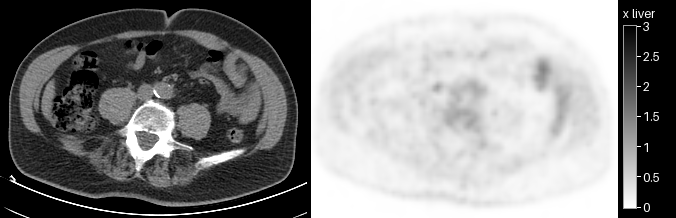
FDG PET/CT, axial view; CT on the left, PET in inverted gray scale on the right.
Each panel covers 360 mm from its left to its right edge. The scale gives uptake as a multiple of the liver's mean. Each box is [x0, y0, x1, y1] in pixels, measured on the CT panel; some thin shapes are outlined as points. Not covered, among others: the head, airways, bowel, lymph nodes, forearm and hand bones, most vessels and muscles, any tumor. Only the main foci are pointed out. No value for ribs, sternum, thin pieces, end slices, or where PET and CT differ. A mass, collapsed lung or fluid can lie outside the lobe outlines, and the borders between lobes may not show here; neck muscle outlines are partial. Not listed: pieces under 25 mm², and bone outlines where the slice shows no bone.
Lower abdomen, at the iliac crests.
Outlined structures:
Liver: [42, 80, 55, 118]
Aorta: [156, 83, 173, 98]
Inferior vena cava: [138, 84, 152, 100]
Left deep back muscles: [146, 160, 193, 187]; mean uptake 0.3 times the liver's
Right deep back muscles: [89, 142, 133, 179]; mean uptake 0.4 times the liver's
Left psoas: [178, 104, 208, 137]; mean uptake 0.3 times the liver's
Right psoas: [100, 89, 134, 123]; mean uptake 0.4 times the liver's
Left ilium: [200, 150, 242, 164]
Vertebra: outline 150,101 172,114 170,137 191,148 169,149 167,154 164,150 156,152 138,170 126,143 127,136 119,131 129,123 139,107; mean uptake 0.8 times the liver's